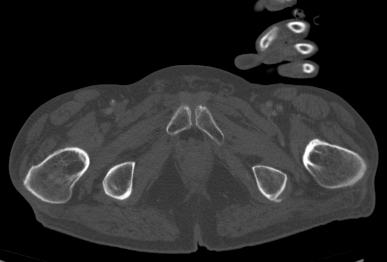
Axial CT, bone window.
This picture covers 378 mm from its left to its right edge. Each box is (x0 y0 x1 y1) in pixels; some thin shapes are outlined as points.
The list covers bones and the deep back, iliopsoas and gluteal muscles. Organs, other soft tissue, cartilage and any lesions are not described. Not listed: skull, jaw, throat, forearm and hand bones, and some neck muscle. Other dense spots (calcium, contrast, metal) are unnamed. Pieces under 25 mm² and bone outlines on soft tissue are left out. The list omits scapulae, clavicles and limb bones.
Pelvic level.
Labeled structures:
Left hip bone: (251 164 287 201) and (194 104 224 146)
Right hip bone: (102 161 135 200) and (166 104 190 135)
Left gluteus maximus: (219 198 350 235)
Right gluteus maximus: (53 205 175 238)
Left iliopsoas: (291 119 310 143)
Right iliopsoas: (71 115 96 141)